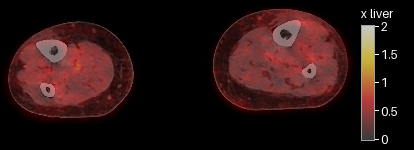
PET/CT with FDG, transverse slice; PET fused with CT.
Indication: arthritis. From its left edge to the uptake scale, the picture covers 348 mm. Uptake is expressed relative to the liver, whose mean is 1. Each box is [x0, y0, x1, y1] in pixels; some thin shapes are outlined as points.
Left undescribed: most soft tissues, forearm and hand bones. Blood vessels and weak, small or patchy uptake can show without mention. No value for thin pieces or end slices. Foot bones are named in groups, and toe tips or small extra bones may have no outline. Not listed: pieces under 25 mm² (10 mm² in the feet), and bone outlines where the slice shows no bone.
The slice passes through the lower legs.
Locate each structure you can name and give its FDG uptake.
[{"structure": "left fibula", "location": "[303, 64, 316, 78]"}, {"structure": "right fibula", "location": "[40, 82, 54, 97]"}, {"structure": "left tibia", "location": "[272, 19, 300, 46]", "uptake": "mean uptake 0.1 times the liver's"}, {"structure": "right tibia", "location": "[37, 39, 67, 61]", "uptake": "mean uptake 0.1 times the liver's"}]